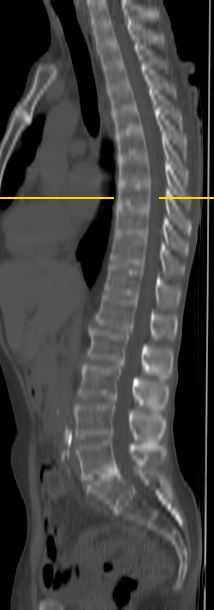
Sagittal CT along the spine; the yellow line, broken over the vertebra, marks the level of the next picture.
The line crosses the T9 vertebral body.
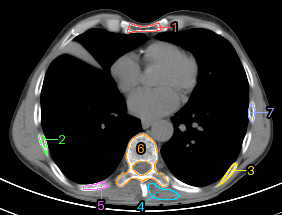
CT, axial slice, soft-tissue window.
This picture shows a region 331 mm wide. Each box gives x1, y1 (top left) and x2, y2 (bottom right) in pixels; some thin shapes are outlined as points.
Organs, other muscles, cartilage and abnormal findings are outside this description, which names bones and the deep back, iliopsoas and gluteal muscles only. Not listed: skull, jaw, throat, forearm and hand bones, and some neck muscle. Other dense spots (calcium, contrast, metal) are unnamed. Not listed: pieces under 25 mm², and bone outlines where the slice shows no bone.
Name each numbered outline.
1: sternum
2: right 7th rib
3: left 8th rib
4: left deep back muscles
5: right 9th rib
6: T9 vertebra
7: left 6th rib
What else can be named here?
Part of T8: x1=141 y1=182 x2=146 y2=195
Left 5th rib: x1=243 y1=63 x2=253 y2=86
Left 7th rib: x1=242 y1=134 x2=250 y2=152
Left 9th rib: x1=174 y1=179 x2=198 y2=191
Right 4th rib: x1=62 y1=32 x2=75 y2=44
Right 5th rib: x1=35 y1=74 x2=42 y2=95
Right 6th rib: x1=34 y1=106 x2=40 y2=125
Right 8th rib: x1=52 y1=164 x2=65 y2=183
Right deep back muscles: x1=107 y1=181 x2=139 y2=199